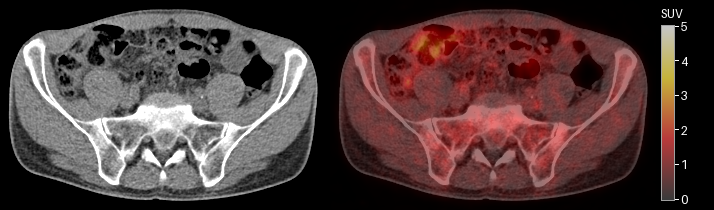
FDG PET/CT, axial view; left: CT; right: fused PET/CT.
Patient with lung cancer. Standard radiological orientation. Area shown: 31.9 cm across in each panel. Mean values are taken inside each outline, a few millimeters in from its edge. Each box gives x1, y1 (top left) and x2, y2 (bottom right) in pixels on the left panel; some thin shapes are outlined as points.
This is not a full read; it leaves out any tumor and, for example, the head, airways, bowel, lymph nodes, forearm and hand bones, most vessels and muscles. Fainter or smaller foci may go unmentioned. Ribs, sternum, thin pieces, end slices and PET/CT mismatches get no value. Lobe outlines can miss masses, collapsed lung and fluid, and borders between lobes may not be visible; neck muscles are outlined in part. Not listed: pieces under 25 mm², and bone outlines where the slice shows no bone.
Pelvis.
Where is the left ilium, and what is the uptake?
Outline 288,47 296,47 306,56 298,85 278,109 239,139 225,159 224,174 218,182 203,185 200,161 225,137 228,124 247,126 276,101 282,88; SUVmean 1.1.
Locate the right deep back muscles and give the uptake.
At x1=125 y1=161 x2=156 y2=186; SUVmean 0.6.
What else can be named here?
Left iliac artery: x1=196 y1=89 x2=204 y2=97
Right gluteus medius: x1=16 y1=79 x2=93 y2=162; SUVmean 0.7
Right ilium: outline 36,38 44,42 45,80 53,97 82,121 101,118 102,131 121,152 125,165 116,185 106,182 99,174 96,150 88,136 51,105 34,83 23,49; SUVmean 1.1
Right iliopsoas: x1=48 y1=70 x2=122 y2=117; SUVmean 0.8
Sacrum: x1=102 y1=104 x2=227 y2=160 and x1=165 y1=150 x2=184 y2=166 and x1=142 y1=150 x2=161 y2=166 and x1=160 y1=170 x2=165 y2=178; SUVmean 1.3
Left deep back muscles: x1=170 y1=163 x2=196 y2=188; SUVmean 0.6
Right gluteus maximus: outline 49,153 81,163 95,173 95,178 88,180 70,169 56,165 49,160; SUVmean 0.6
Right iliac artery: x1=128 y1=82 x2=138 y2=92
Left gluteus maximus: x1=226 y1=163 x2=266 y2=183
Left gluteus medius: outline 305,81 312,86 312,97 306,118 296,134 278,151 233,165 231,158 240,144 281,112; SUVmean 0.7
Left iliac vein: x1=183 y1=93 x2=205 y2=112
Left iliopsoas: x1=205 y1=69 x2=281 y2=121; SUVmean 0.7
Right iliac vein: x1=120 y1=92 x2=136 y2=106